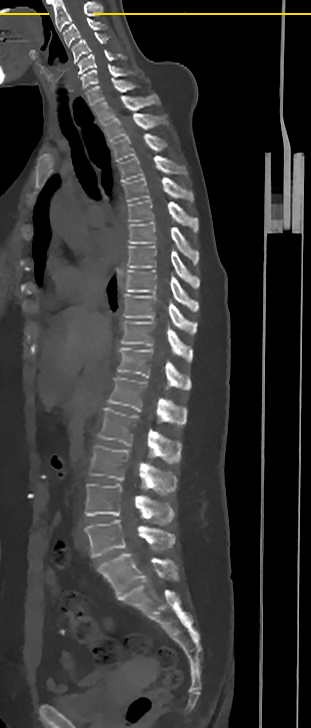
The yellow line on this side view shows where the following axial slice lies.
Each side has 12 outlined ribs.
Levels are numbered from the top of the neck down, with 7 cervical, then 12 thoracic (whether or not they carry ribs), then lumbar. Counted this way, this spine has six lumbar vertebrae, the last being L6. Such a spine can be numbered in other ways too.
The slice is at C2.
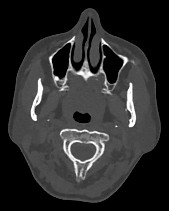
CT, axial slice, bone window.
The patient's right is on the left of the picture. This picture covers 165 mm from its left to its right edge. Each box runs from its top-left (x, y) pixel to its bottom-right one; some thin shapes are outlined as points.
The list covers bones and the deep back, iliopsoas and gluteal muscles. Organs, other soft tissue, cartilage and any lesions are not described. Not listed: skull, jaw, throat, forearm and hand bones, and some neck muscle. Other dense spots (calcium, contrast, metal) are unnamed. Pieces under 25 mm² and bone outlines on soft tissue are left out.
On this slice:
- C2: (60, 129) to (108, 179)